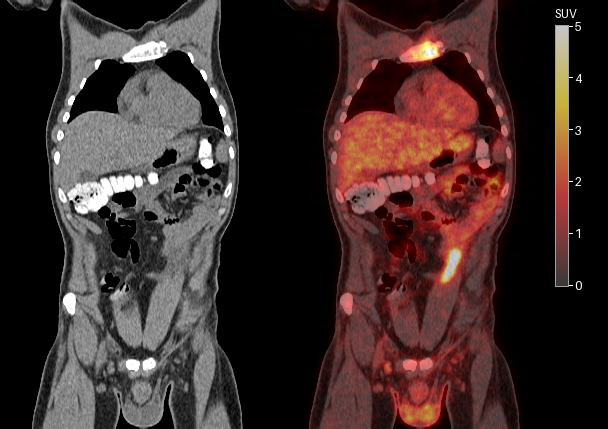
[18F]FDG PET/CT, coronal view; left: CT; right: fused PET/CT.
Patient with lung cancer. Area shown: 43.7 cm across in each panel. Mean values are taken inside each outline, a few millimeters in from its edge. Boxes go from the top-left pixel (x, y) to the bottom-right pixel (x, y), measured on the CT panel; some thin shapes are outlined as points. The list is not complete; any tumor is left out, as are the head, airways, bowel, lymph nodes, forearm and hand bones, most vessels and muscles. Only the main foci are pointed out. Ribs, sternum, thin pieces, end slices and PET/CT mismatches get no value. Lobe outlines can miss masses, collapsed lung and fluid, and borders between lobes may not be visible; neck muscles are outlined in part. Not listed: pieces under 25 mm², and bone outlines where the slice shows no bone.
The plane lies in the front part of the trunk.
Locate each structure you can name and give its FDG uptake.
Gallbladder (79, 170) to (96, 181): SUVmean 1.9, similar to the liver. Liver, (60, 112) to (175, 190), SUVmean 2.2. Left lower lobe: (213, 124) to (222, 130). Right middle lobe (70, 82) to (123, 119): SUVmean 0.5, well below the liver. Left upper lobe, outline (172, 52) (185, 54) (190, 65) (198, 71) (217, 107) (221, 123) (213, 123) (212, 125) (203, 123) (202, 105) (199, 99) (182, 83) (171, 78) (156, 63) (156, 60) (165, 58), SUVmean 0.4, well below the liver. Right upper lobe, (86, 62) to (134, 83), SUVmean 0.4, well below the liver. Spleen at (215, 141) to (226, 160). Stomach, (148, 133) to (195, 169), SUVmean 1.5, below the liver. Myocardium outline (175, 84) (182, 86) (198, 101) (199, 117) (195, 125) (173, 125) (163, 113) (163, 96) (166, 90): SUVmean 1.9, similar to the liver. The right atrium is at (119, 84) to (134, 106), SUVmean 1.1, below the liver. Left ventricle (169, 92) to (195, 123): SUVmean 1.7, below the liver. Right ventricle, (132, 73) to (174, 126), SUVmean 1.4, below the liver. Right external iliac or femoral artery at (95, 341) to (104, 368). Right femoral vein at (103, 354) to (106, 361). The right iliopsoas is at (74, 313) to (96, 362), SUVmean 0.7. Left pubic bone near the pubic tubercle at (143, 358) to (153, 368). Right ilium, (63, 292) to (74, 314), SUVmean 1.4. Right pubic bone near the pubic tubercle, (126, 360) to (137, 370), SUVmean 1.8. The sternum is at (123, 41) to (160, 61). Right ribs at (95, 60) to (100, 68) and (80, 79) to (85, 89) and (68, 96) to (74, 106) and (63, 112) to (68, 121) and (58, 131) to (62, 140) and (54, 152) to (59, 164) and (58, 189) to (65, 201). Left ribs at (187, 52) to (192, 63) and (200, 71) to (205, 80) and (210, 88) to (214, 98) and (218, 107) to (224, 115) and (224, 126) to (229, 134) and (230, 146) to (232, 156) and (224, 184) to (231, 196).
There is a focus of increased uptake in the sternum (peak above SUV 5, the top of the scale), at (146, 47) to (159, 57).
There is increased uptake outside the named organs at (166, 249) to (182, 280) (peak above SUV 5, the top of the scale).